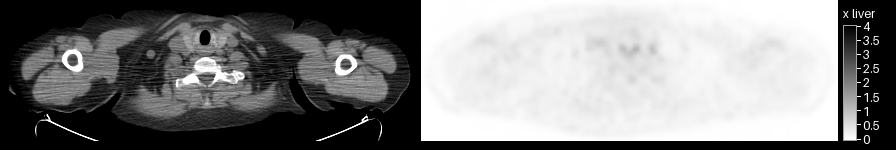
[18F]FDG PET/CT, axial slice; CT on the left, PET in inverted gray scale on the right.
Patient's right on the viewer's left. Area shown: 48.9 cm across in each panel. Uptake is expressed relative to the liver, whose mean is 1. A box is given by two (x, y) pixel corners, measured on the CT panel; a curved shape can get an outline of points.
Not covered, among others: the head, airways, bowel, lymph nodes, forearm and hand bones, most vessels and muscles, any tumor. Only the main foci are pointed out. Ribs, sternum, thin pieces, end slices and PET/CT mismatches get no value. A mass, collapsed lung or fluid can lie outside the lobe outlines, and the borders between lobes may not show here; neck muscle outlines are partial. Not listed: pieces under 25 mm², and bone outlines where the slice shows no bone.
Lower neck and top of the chest.
[{"structure": "left thyroid lobe", "location": "(217, 35)-(225, 47)"}, {"structure": "right thyroid lobe", "location": "(184, 36)-(193, 51)"}, {"structure": "left deep back muscles", "location": "(212, 84)-(234, 104)"}, {"structure": "right deep back muscles", "location": "(176, 86)-(200, 103)"}, {"structure": "left humerus", "location": "(335, 54)-(356, 75)"}, {"structure": "right humerus", "location": "(62, 49)-(82, 71)"}, {"structure": "vertebrae (parts of two levels)", "location": "(194, 58)-(217, 71) and (213, 67)-(237, 82) and (176, 74)-(197, 86)"}, {"structure": "left rib", "location": "(235, 72)-(242, 78)"}]